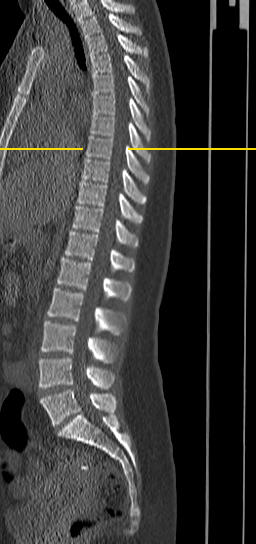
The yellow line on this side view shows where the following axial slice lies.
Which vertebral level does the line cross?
The line crosses the T8 vertebral body.
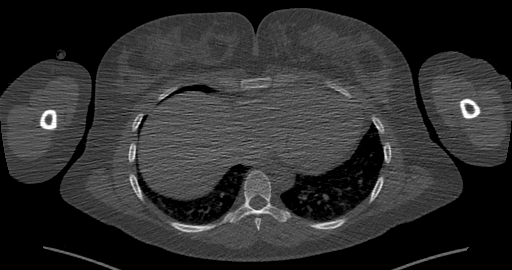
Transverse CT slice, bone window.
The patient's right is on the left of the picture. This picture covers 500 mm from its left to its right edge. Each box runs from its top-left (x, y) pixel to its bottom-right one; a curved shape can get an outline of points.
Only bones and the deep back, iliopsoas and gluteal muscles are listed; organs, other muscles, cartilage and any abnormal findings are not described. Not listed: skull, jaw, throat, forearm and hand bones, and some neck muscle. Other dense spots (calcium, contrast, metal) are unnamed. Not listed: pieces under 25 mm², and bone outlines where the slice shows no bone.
On this slice:
Part of T7: (255, 218) to (260, 229)
T8 vertebra: (231, 170) to (285, 222)
Left 4th rib: (326, 81) to (350, 96)
Left 5th rib: (372, 115) to (384, 132)
Left 6th rib: (385, 143) to (390, 162)
Left 7th rib: (371, 177) to (382, 200)
Left 8th rib: (312, 218) to (347, 228) and (283, 210) to (291, 218)
Right 4th rib: (158, 87) to (176, 99)
Right 5th rib: (132, 113) to (142, 129)
Right 6th rib: (129, 143) to (134, 160)
Right 7th rib: (129, 173) to (142, 200)
Right 8th rib: outline (232, 211) (228, 221) (200, 231) (183, 231) (175, 228) (169, 222) (187, 224) (188, 226) (206, 226) (218, 223)
Sternum: (239, 77) to (271, 89)
Left humerus: (459, 98) to (480, 119)
Right humerus: (39, 109) to (57, 130)
Left deep back muscles: (261, 217) to (305, 242)
Right deep back muscles: (215, 218) to (254, 243)